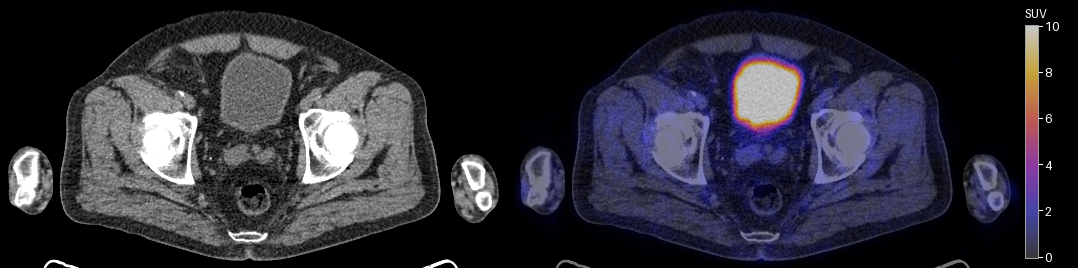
18F-FDG PET/CT, transverse slice; CT on the left, PET fused with CT on the right.
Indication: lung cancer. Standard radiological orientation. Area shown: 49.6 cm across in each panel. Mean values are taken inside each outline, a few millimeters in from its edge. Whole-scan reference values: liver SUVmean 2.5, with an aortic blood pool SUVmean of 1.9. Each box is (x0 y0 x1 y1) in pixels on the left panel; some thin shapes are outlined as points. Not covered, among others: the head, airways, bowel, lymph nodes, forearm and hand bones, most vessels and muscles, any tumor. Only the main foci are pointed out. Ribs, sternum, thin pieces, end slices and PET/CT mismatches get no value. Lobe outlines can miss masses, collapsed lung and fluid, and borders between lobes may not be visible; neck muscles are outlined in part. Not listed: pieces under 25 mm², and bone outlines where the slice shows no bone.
Pelvis.
Outlined structures:
- Urinary bladder: (220 53 290 132); peak above SUV 10, the top of the scale
- Left external iliac or femoral artery: (311 87 322 98)
- Right external iliac or femoral artery: (175 90 184 97)
- Left external iliac or femoral vein: (300 95 313 109)
- Right external iliac or femoral vein: (183 95 194 108)
- Left gluteus maximus: outline 411,176 416,178 419,195 413,205 401,211 335,226 302,242 281,243 275,239 295,216 305,210 387,192; SUVmean 0.7
- Right gluteus maximus: outline 89,179 111,189 150,196 196,213 216,227 220,242 214,245 127,215 88,208 81,200 81,192; SUVmean 0.6
- Left gluteus medius: (362 106 411 191); SUVmean 0.9
- Right gluteus medius: (81 107 122 185); SUVmean 1.0
- Left gluteus minimus: outline 374,104 381,106 384,130 381,148 362,174 348,180 346,176 368,143 369,110; SUVmean 1.1
- Right gluteus minimus: outline 120,112 125,116 131,148 150,170 148,174 134,171 115,146 112,130; SUVmean 1.1
- Left iliopsoas: (318 78 368 109); SUVmean 0.9
- Right iliopsoas: (129 81 179 111); SUVmean 1.1
- Left ilium and acetabulum: (298 109 357 183); SUVmean 0.8
- Right ilium and acetabulum: (141 112 197 183); SUVmean 0.7
- Coccyx or lowest sacrum: (231 232 265 242)
- Left femur: (325 123 359 154); SUVmean 0.5
- Right femur: (142 129 167 151)